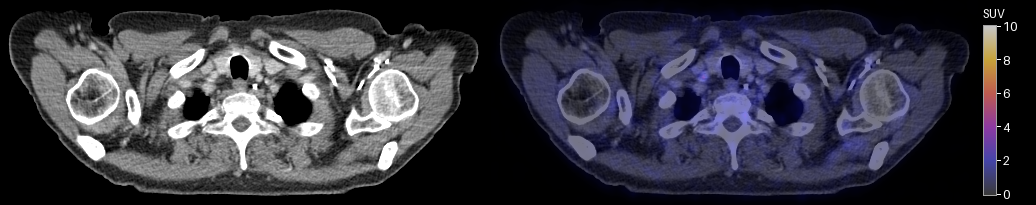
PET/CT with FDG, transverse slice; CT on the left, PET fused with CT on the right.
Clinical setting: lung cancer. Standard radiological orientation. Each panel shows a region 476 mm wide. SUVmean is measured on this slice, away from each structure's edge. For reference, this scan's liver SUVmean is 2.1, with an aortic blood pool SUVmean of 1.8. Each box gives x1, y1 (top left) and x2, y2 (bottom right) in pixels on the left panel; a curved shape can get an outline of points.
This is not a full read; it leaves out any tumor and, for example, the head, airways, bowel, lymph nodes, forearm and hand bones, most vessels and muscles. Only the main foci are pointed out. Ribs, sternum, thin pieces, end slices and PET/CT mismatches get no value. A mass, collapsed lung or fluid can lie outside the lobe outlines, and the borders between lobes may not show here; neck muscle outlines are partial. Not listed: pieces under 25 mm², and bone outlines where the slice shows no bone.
Lower neck and top of the chest.
Left upper lobe: x1=275 y1=85 x2=309 y2=122. The right upper lobe is at x1=186 y1=94 x2=206 y2=118. The left thyroid lobe is at x1=238 y1=48 x2=261 y2=76. The right thyroid lobe is at x1=215 y1=47 x2=237 y2=74. Left deep back muscles x1=249 y1=136 x2=280 y2=167: SUVmean about 0.7. The right deep back muscles are at x1=200 y1=136 x2=237 y2=166, SUVmean about 0.6. The left clavicle is at x1=269 y1=42 x2=306 y2=68, SUVmean about 0.8. Right clavicle x1=170 y1=50 x2=204 y2=82: SUVmean about 0.5. Left humerus x1=368 y1=69 x2=418 y2=123: SUVmean about 0.3. Right humerus, x1=67 y1=68 x2=119 y2=124, SUVmean about 0.3. Left scapula x1=346 y1=109 x2=392 y2=134 and x1=379 y1=142 x2=398 y2=169: SUVmean about 0.7. Right scapula, x1=126 y1=91 x2=140 y2=129 and x1=77 y1=136 x2=104 y2=159, SUVmean about 0.6. Vertebrae (parts of two levels) x1=223 y1=93 x2=259 y2=113 and outline 226,114 236,114 229,122 238,133 248,130 252,124 244,114 256,114 279,131 255,133 245,143 245,169 241,167 240,147 231,136 203,132 210,123 222,122: SUVmean about 1.2. The right ribs are at x1=169 y1=91 x2=183 y2=107 and outline 221,106 221,114 218,117 208,119 203,124 194,124 186,135 177,138 169,135 170,128 184,122 197,122. Left ribs: x1=303 y1=83 x2=317 y2=99 and x1=264 y1=110 x2=281 y2=122 and x1=298 y1=123 x2=322 y2=135.